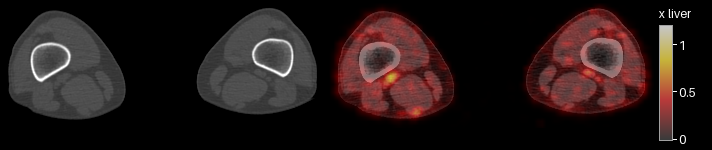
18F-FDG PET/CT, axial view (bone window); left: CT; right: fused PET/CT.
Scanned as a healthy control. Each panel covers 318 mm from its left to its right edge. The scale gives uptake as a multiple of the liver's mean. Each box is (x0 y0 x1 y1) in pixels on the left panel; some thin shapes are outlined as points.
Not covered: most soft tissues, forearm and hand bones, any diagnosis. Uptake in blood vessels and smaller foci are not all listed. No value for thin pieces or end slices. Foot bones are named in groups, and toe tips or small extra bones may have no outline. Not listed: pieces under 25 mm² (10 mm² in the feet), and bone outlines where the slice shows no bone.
The slice passes through the thighs.
Left femur (251 38 293 77): mean uptake 0.1 times the liver's. Right femur (30 42 71 82): mean uptake 0.1 times the liver's.